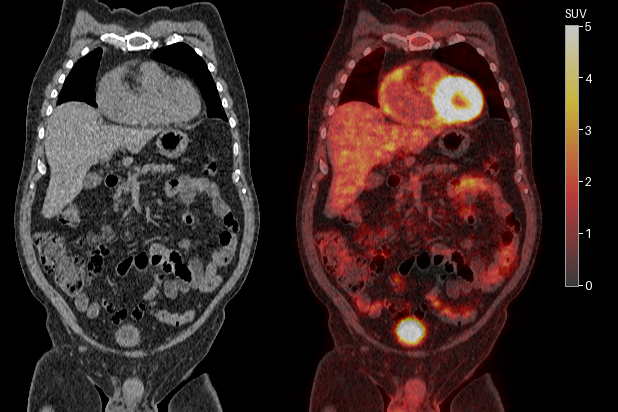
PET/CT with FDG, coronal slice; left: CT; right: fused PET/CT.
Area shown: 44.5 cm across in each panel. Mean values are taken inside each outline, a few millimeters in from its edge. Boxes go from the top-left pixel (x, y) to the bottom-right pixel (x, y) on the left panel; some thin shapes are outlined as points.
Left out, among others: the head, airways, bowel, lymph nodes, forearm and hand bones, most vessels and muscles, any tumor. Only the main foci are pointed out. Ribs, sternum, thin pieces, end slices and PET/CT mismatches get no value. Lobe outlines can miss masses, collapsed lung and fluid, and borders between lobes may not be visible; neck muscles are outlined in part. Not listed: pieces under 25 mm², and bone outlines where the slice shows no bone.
The plane lies in the middle of the trunk.
Anatomy and uptake:
- Urinary bladder: (116, 324) to (139, 345); peak over SUV 5, where the scale ends
- Gallbladder: (84, 172) to (100, 188); SUVmean about 1.1
- Liver: (41, 101) to (159, 218) and (122, 155) to (133, 166); SUVmean about 2.0
- Right middle lobe: (57, 71) to (96, 108); SUVmean about 0.5
- Left upper lobe: outline (175, 43) (187, 45) (203, 60) (216, 88) (226, 121) (221, 117) (210, 117) (208, 115) (202, 92) (196, 81) (188, 74) (175, 66) (167, 65) (151, 57) (152, 52); SUVmean about 0.4
- Right upper lobe: (69, 49) to (101, 74); SUVmean about 0.6
- Pancreas: outline (146, 163) (164, 163) (165, 165) (170, 163) (174, 169) (163, 171) (162, 173) (160, 171) (155, 173) (143, 171) (140, 173) (133, 180) (131, 190) (126, 194) (120, 195) (121, 199) (117, 202) (117, 211) (115, 211) (113, 209) (113, 197) (116, 187); SUVmean about 1.0
- Stomach: (156, 127) to (188, 156); SUVmean about 0.5
- Myocardium: (151, 77) to (201, 123); over SUV 5, where the scale ends
- Right atrium: (96, 71) to (131, 123); SUVmean about 1.9
- Left ventricle: (163, 84) to (195, 117); SUVmean about 4.6
- Right ventricle: (128, 66) to (167, 126); SUVmean about 2.0
- Portal and splenic vein: (100, 155) to (109, 160) and (134, 180) to (139, 184)
- Sternum: (124, 32) to (152, 50)
- Right ribs: (101, 36) to (104, 40) and (82, 49) to (86, 55) and (67, 60) to (71, 68) and (59, 75) to (63, 81) and (51, 90) to (56, 96) and (47, 107) to (51, 115) and (38, 127) to (42, 138) and (38, 159) to (42, 171)
- Left ribs: (170, 34) to (181, 42) and (195, 49) to (200, 55) and (208, 64) to (212, 70) and (216, 82) to (221, 91) and (222, 99) to (226, 108) and (229, 118) to (234, 126) and (233, 142) to (237, 154) and (236, 169) to (239, 179)